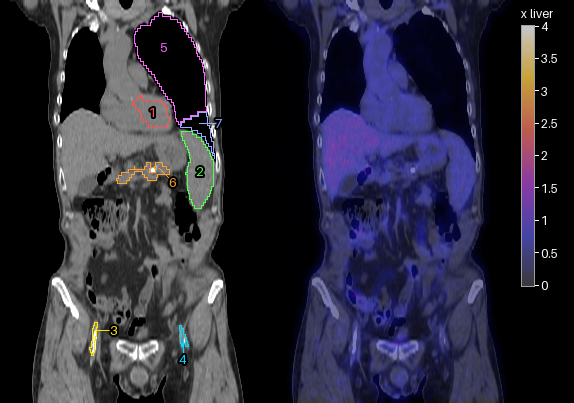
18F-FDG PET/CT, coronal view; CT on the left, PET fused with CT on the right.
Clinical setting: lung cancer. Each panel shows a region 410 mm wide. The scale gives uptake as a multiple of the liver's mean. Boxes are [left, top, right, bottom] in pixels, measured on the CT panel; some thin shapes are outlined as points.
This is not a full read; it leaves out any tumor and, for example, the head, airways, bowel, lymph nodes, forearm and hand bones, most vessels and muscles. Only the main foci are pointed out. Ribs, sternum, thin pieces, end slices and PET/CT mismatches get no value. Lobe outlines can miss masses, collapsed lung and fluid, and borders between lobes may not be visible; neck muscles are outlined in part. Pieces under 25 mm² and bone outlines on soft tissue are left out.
The plane lies in the front part of the trunk.
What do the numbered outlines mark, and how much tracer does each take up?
1: left ventricle, mean uptake 0.7 times the liver's
2: spleen, mean uptake 0.7 times the liver's
3: right external iliac or femoral artery
4: left external iliac or femoral artery
5: left upper lobe, mean uptake 0.2 times the liver's
6: pancreas, mean uptake 0.6 times the liver's
7: left lower lobe, mean uptake 0.2 times the liver's
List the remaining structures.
Gallbladder: [78, 175, 96, 196]; mean uptake 0.3 times the liver's
Liver: [61, 109, 158, 199]; mean uptake on this slice 1.0 times the whole liver's mean
Right lower lobe: [61, 100, 94, 121]
Right middle lobe: outline 102,78 104,86 97,100 98,111 94,111 95,106 90,99 63,99 63,94 79,94 80,91 87,91 90,84 93,84 94,81 101,81; mean uptake 0.2 times the liver's
Right upper lobe: [64, 28, 104, 93]; mean uptake 0.1 times the liver's
Stomach: [154, 134, 186, 171]; mean uptake 0.7 times the liver's
Left thyroid lobe: [126, 0, 143, 18]; mean uptake 0.4 times the liver's
Right thyroid lobe: [108, 0, 125, 18]
Myocardium: outline 142,94 161,94 162,97 166,97 169,100 173,112 173,124 170,130 165,130 164,133 151,133 150,130 141,130 138,127 130,106 134,106 137,109 140,118 148,128 166,128 169,124 168,109 165,103 161,99 143,99
Right atrium: [98, 87, 123, 124]; mean uptake 0.7 times the liver's
Right ventricle: [115, 106, 140, 130]; mean uptake 0.7 times the liver's
Aorta: [104, 34, 137, 99]; mean uptake 0.7 times the liver's
Right external iliac or femoral vein: [97, 331, 100, 349]
Portal and splenic vein: [130, 175, 143, 180] and [108, 153, 115, 161]
Pulmonary artery: [128, 62, 147, 86]; mean uptake 0.7 times the liver's
Right gluteus minimus: [57, 297, 62, 315]
Left iliopsoas: [189, 294, 209, 349]; mean uptake 0.2 times the liver's
Right iliopsoas: [70, 300, 90, 352]; mean uptake 0.4 times the liver's
Left pubic bone: [139, 344, 157, 358]; mean uptake 0.6 times the liver's
Left ilium: [208, 281, 222, 302]; mean uptake 0.3 times the liver's
Right ilium: outline 53,278 60,278 63,281 71,305 77,309 77,318 72,315 70,306 65,305 57,287 53,286; mean uptake 0.4 times the liver's
Right pubic bone: [116, 341, 137, 358]; mean uptake 0.7 times the liver's
Right clavicle: [86, 0, 97, 8] and [101, 16, 104, 18]
Right ribs: [87, 16, 97, 30] and [72, 28, 77, 36] and [64, 50, 66, 58] and [61, 72, 63, 80] and [57, 97, 60, 105] and [54, 116, 58, 124] and [57, 137, 60, 146] and [60, 169, 65, 186]
Left ribs: [162, 9, 172, 18] and [183, 22, 187, 30] and [196, 44, 199, 52] and [203, 59, 207, 68] and [206, 81, 209, 93] and [207, 103, 210, 115] and [211, 125, 215, 136] and [217, 153, 219, 171]